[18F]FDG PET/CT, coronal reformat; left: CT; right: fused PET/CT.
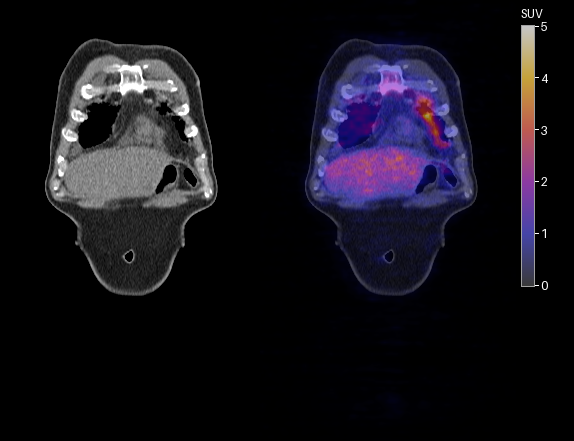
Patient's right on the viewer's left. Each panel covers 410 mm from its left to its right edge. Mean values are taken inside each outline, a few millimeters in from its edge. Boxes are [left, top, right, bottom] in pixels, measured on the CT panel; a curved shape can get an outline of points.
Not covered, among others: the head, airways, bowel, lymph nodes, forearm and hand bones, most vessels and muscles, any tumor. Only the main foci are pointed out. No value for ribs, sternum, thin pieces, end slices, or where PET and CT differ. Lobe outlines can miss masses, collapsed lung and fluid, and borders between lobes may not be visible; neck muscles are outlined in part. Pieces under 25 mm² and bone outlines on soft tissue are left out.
The plane lies in the front part of the trunk.
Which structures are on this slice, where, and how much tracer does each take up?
Outlined structures:
Liver: [64, 148, 171, 202]; SUVmean about 1.9
Stomach: [153, 163, 178, 194]; SUVmean about 0.6
Right ventricle: [137, 116, 152, 140]
Sternum: [119, 66, 144, 95]
Right ribs: [81, 84, 89, 98] and [71, 111, 81, 121] and [62, 129, 76, 140] and [58, 156, 61, 162]
Left ribs: [172, 88, 177, 91] and [179, 105, 188, 115] and [188, 128, 196, 136]
A focus of increased uptake lies in the chest, left of the midline, at [164, 114, 168, 117]; peak SUV 4.4 in this picture.